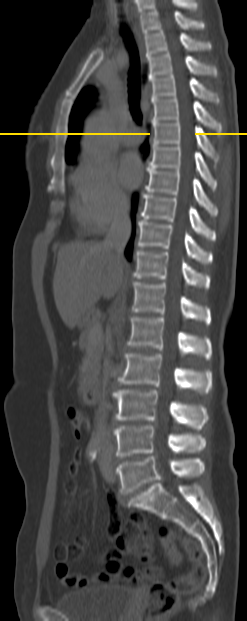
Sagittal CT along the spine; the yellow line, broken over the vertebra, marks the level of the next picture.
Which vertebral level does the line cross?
The line runs through the body of T6.
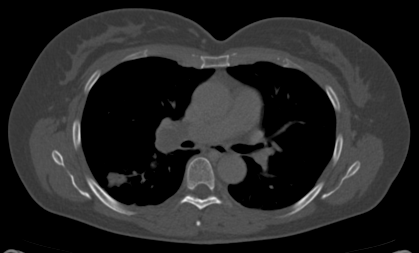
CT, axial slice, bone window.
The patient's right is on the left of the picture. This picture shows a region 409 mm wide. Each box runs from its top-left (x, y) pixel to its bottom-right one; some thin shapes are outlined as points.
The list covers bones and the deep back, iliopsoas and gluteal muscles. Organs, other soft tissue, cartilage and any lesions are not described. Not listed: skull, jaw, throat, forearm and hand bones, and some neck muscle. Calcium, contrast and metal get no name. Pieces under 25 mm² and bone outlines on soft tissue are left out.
[{"structure": "T6", "location": "(188, 157) to (213, 189) and (180, 196) to (231, 209)"}, {"structure": "sternum", "location": "(200, 55) to (230, 67)"}, {"structure": "left scapula", "location": "(323, 161) to (359, 197)"}, {"structure": "right scapula", "location": "(51, 150) to (65, 168) and (66, 170) to (89, 198)"}, {"structure": "left paraspinal muscles", "location": "(205, 207) to (244, 229)"}, {"structure": "right paraspinal muscles", "location": "(160, 205) to (196, 229)"}, {"structure": "right ribs", "location": "(123, 50) to (147, 60) and (85, 71) to (99, 93) and (72, 121) to (79, 150) and outline (88, 179) (91, 179) (121, 207) (134, 213) (118, 212) (103, 203) (89, 186)"}, {"structure": "left ribs", "location": "(283, 59) to (299, 67) and (326, 87) to (339, 110) and (332, 136) to (342, 164) and (280, 184) to (322, 217)"}]